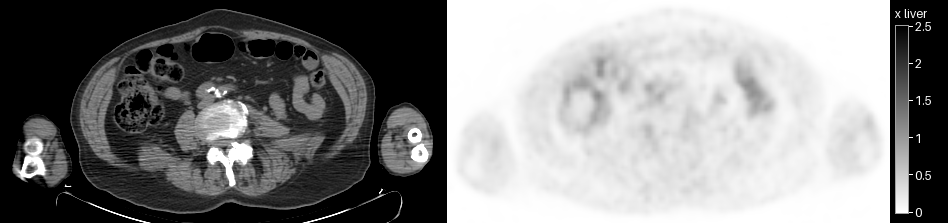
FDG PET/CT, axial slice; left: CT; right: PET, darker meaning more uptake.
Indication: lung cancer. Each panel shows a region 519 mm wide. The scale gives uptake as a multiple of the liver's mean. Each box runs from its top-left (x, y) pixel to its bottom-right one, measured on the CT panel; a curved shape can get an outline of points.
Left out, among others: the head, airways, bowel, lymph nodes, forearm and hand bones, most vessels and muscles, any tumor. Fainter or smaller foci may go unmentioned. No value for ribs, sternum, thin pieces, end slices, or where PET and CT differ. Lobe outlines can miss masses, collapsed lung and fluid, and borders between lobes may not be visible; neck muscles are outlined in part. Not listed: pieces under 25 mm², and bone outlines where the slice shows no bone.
Abdominal level.
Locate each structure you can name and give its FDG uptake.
[{"structure": "left common iliac artery", "location": "(216, 86) to (227, 96)"}, {"structure": "right common iliac artery", "location": "(198, 83) to (215, 96)"}, {"structure": "IVC", "location": "(199, 97) to (212, 107)"}, {"structure": "left paraspinal muscles", "location": "(236, 149) to (291, 194)", "uptake": "about 0.2 x liver"}, {"structure": "right paraspinal muscles", "location": "(169, 164) to (225, 194)", "uptake": "about 0.3 x liver"}, {"structure": "left psoas muscle", "location": "(250, 110) to (284, 136)", "uptake": "about 0.3 x liver"}, {"structure": "right psoas muscle", "location": "(176, 112) to (195, 149)", "uptake": "about 0.3 x liver"}, {"structure": "vertebrae (parts of two levels)", "location": "(218, 128) to (236, 137) and (232, 142) to (250, 163) and (207, 148) to (215, 162) and outline (232, 149) (238, 151) (241, 159) (234, 160) (230, 166) (234, 179) (234, 183) (230, 185) (226, 167) (219, 160) (213, 161) (212, 154) (217, 150) (227, 160)"}]